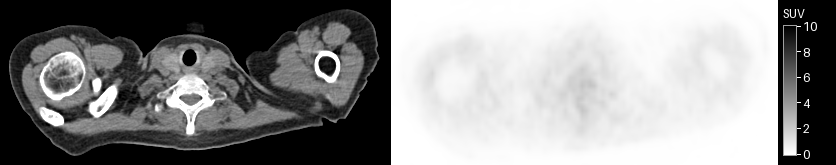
PET/CT with FDG, transverse slice; CT on the left, PET in inverted gray scale on the right.
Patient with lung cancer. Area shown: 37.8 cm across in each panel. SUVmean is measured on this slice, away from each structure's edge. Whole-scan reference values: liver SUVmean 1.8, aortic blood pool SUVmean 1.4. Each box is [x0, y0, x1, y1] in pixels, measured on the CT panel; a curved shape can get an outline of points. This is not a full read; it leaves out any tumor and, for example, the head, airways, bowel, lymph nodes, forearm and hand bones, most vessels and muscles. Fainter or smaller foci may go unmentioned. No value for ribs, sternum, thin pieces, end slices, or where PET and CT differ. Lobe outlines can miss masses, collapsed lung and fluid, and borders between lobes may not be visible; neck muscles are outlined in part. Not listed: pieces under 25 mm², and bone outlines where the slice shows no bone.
Level of the lower cervical spine.
Structures:
- Left thyroid lobe: [201, 56, 213, 71]
- Right thyroid lobe: [164, 54, 179, 71]
- Left deep back muscles (part): [197, 109, 222, 129]; SUVmean about 0.9
- Right deep back muscles (part): [157, 109, 184, 129]; SUVmean about 1.0
- Right clavicle: [89, 85, 117, 115]; SUVmean about 1.0
- Left humerus: [314, 51, 339, 83]; SUVmean about 0.3
- Right humerus: [40, 52, 84, 99]; SUVmean about 0.5
- Right scapula: [41, 108, 62, 126] and [89, 79, 100, 103]; SUVmean about 0.6
- Vertebrae (parts of two levels): outline 196,77 206,83 209,94 220,91 226,96 195,114 194,131 189,134 186,133 186,114 179,107 170,107 157,94 181,78 and [155, 106, 160, 110]; SUVmean about 1.7